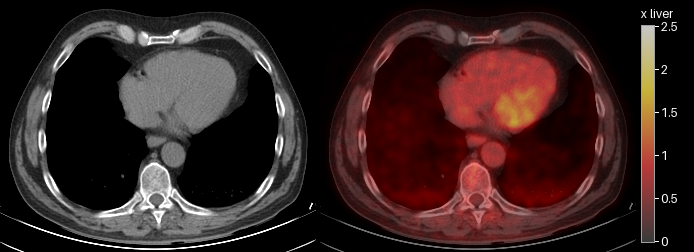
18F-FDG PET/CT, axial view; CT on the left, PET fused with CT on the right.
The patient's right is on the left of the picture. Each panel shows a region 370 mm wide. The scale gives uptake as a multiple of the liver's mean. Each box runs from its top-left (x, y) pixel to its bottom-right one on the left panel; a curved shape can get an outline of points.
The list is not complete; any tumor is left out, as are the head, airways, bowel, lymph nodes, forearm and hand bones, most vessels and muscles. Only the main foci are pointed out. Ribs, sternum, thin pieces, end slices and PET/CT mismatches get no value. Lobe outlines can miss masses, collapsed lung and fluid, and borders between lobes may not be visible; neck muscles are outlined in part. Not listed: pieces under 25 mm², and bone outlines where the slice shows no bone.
Thoracic level.
[{"structure": "lower lobe of the left lung", "location": "(178, 117) to (277, 192)", "uptake": "about 0.3 x liver"}, {"structure": "lower lobe of the right lung", "location": "(46, 116) to (146, 196)", "uptake": "about 0.4 x liver"}, {"structure": "middle lobe of the right lung", "location": "(46, 39) to (128, 132)", "uptake": "about 0.3 x liver"}, {"structure": "upper lobe of the left lung", "location": "(229, 66) to (277, 119)", "uptake": "about 0.2 x liver"}, {"structure": "heart muscle", "location": "outline (214, 59) (226, 61) (233, 68) (237, 79) (234, 93) (214, 122) (201, 129) (188, 129) (183, 123) (202, 117) (224, 94) (230, 82) (228, 69) (217, 65) (206, 71) (174, 113) (170, 109) (169, 101) (194, 70)", "uptake": "about 0.9 x liver"}, {"structure": "left atrium", "location": "(171, 119) to (178, 125)"}, {"structure": "right atrium", "location": "(119, 78) to (164, 124)", "uptake": "about 0.8 x liver"}, {"structure": "left ventricle", "location": "(175, 66) to (229, 122)", "uptake": "about 1.0 x liver"}, {"structure": "right ventricle", "location": "(140, 50) to (213, 102)", "uptake": "about 0.8 x liver"}, {"structure": "aorta", "location": "(161, 142) to (185, 166)", "uptake": "about 0.7 x liver"}, {"structure": "IVC", "location": "(141, 116) to (156, 127)"}, {"structure": "left paraspinal muscles", "location": "(163, 212) to (206, 230)", "uptake": "about 0.5 x liver"}, {"structure": "right paraspinal muscles", "location": "(111, 213) to (153, 230)", "uptake": "about 0.5 x liver"}, {"structure": "sternum", "location": "(146, 35) to (175, 44)"}, {"structure": "vertebrae (parts of two levels)", "location": "(132, 163) to (172, 212) and (153, 211) to (163, 222)", "uptake": "about 0.8 x liver"}, {"structure": "right ribs", "location": "(54, 51) to (68, 70) and (42, 92) to (50, 112) and (38, 131) to (45, 152) and (44, 174) to (68, 207) and outline (136, 193) (141, 198) (129, 211) (118, 215) (100, 216) (102, 212) (127, 204) (135, 197)"}, {"structure": "left ribs", "location": "(255, 53) to (270, 72) and (275, 94) to (283, 116) and (275, 136) to (282, 154) and (250, 176) to (273, 204) and outline (172, 190) (185, 202) (202, 208) (208, 213) (197, 214) (186, 211) (176, 199) (171, 197)"}]